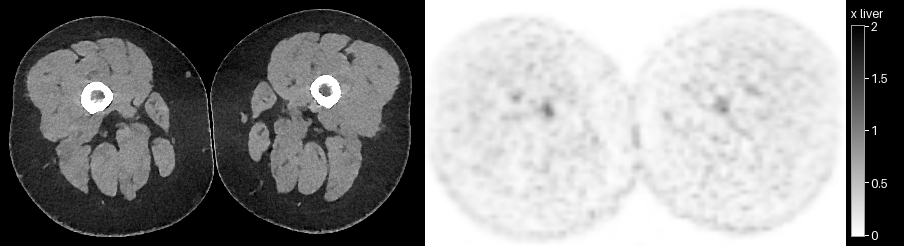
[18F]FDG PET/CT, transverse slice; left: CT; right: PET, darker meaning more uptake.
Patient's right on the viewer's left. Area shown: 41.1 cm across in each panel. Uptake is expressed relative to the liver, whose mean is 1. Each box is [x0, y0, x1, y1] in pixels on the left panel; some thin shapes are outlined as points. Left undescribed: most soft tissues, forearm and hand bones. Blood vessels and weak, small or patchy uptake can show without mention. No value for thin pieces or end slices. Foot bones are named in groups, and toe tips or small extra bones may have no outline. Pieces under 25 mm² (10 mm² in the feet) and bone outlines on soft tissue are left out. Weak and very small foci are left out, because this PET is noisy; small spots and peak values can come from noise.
The slice passes through the thighs.
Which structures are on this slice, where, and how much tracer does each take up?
Left femur [311, 73, 341, 107]: mean uptake 0.3 times the liver's. The right femur is at [80, 81, 113, 113], mean uptake 0.3 times the liver's.